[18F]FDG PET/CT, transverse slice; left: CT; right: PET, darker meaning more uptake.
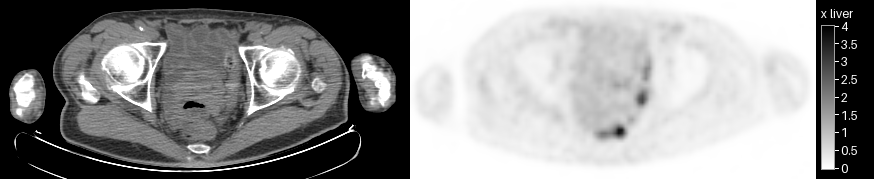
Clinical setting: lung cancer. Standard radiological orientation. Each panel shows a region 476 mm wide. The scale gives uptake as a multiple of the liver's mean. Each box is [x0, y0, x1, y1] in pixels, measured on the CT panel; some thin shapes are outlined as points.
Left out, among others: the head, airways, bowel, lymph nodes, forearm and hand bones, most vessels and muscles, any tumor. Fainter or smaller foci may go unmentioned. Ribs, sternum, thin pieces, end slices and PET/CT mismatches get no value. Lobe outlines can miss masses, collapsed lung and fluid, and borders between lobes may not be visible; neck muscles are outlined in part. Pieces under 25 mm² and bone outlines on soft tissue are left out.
Pelvis.
Left external iliac or femoral artery: [259, 24, 270, 34]. The right external iliac or femoral artery is at [135, 21, 145, 30]. Left external iliac or femoral vein: [248, 32, 260, 42]. The right external iliac or femoral vein is at [144, 28, 157, 38]. Left gluteus maximus outline 320,104 327,106 317,119 257,140 235,152 219,153 221,147 234,134 257,119 286,109 310,108: mean uptake 0.3 times the liver's. Right gluteus maximus [78, 106, 178, 156]: mean uptake 0.3 times the liver's. Left gluteus medius at [306, 95, 324, 104]. The right gluteus medius is at [63, 59, 81, 93]. The left gluteus minimus is at outline 313,53 317,62 314,76 302,94 297,96 296,92 309,70. Right gluteus minimus at [84, 58, 87, 66]. Left iliopsoas [261, 28, 298, 47]: mean uptake 0.3 times the liver's. The right iliopsoas is at [103, 21, 142, 41], mean uptake 0.4 times the liver's. Left hip bone around the acetabulum [239, 46, 292, 114]: mean uptake 0.3 times the liver's. The right hip bone around the acetabulum is at [113, 42, 164, 110], mean uptake 0.4 times the liver's. Sacrum at [188, 145, 209, 152]. Left femur, [260, 50, 299, 90], mean uptake 0.1 times the liver's. Right femur, [102, 44, 144, 85] and [80, 77, 96, 101], mean uptake 0.2 times the liver's.
Further areas of uptake in the abdomen or pelvis: [199, 126, 214, 136] and [227, 92, 235, 104]; highest among them: peak uptake 3.7 times the liver's mean.